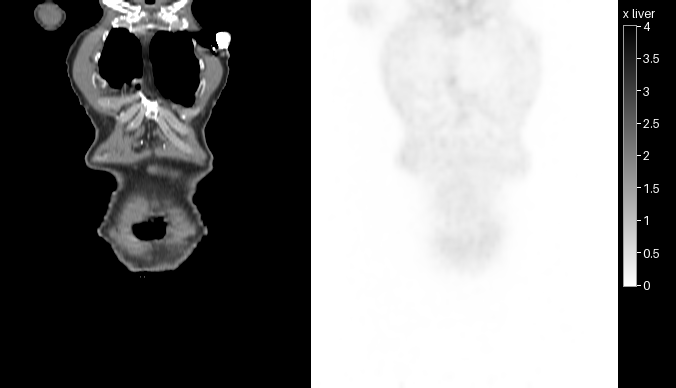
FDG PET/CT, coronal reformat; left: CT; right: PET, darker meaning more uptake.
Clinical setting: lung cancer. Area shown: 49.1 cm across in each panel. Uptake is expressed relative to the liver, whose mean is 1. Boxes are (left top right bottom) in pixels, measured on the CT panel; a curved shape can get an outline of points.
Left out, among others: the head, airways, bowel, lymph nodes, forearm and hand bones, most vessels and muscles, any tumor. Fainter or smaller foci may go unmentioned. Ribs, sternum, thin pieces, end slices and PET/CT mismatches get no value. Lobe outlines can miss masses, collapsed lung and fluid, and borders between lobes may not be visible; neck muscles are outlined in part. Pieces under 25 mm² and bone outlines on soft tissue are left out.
The plane lies in the front part of the trunk.
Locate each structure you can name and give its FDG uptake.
Upper lobe of the left lung (150 31 198 105): about 0.2 x liver. The upper lobe of the right lung is at (99 28 141 87), about 0.2 x liver. The left lobe of the thyroid is at (152 0 160 8). Right lobe of the thyroid: (139 0 145 5) and (147 6 151 8). The left clavicle is at (161 3 183 15). The right clavicle is at (104 0 140 18), about 0.4 x liver. Sternum: (130 13 171 30) and (138 94 157 118). Right ribs: (103 31 107 40) and (95 53 99 62) and (92 75 104 90). Left ribs: (191 38 197 46) and (199 59 203 68) and (196 81 204 96).